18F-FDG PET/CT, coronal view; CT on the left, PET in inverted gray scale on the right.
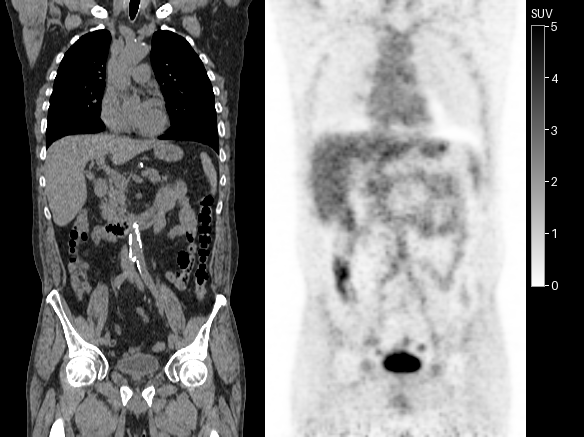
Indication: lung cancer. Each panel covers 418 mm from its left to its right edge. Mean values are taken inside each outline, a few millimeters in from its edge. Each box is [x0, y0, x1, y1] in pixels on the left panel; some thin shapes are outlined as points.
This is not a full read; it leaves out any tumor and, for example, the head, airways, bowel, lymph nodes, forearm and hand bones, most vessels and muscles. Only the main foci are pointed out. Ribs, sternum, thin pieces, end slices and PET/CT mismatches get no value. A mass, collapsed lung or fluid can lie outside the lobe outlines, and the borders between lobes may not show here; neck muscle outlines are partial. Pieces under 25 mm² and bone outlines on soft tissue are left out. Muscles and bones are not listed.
The plane lies in the middle of the trunk.
Urinary bladder [117, 353, 158, 374]: peak above SUV 5, the top of the scale. Liver, [45, 133, 163, 226], SUVmean 2.7. The left lower lobe is at [160, 122, 218, 151], SUVmean 0.1. Right lower lobe [46, 118, 103, 145]: SUVmean 0.5. Right middle lobe [48, 83, 104, 125]: SUVmean 0.6. The left upper lobe is at [150, 32, 215, 127], SUVmean 0.6. Right upper lobe, [54, 30, 110, 83], SUVmean 0.6. The pancreas is at [101, 184, 124, 222] and [146, 169, 159, 183] and [161, 176, 166, 179], SUVmean 2.1. Spleen [200, 152, 216, 192]: SUVmean 2.0. The stomach is at [153, 141, 183, 160], SUVmean 2.5. Left thyroid lobe: [139, 0, 148, 10]. The right thyroid lobe is at [122, 0, 128, 10]. The myocardium is at outline 150,99 160,101 169,118 166,130 153,136 141,134 134,128 136,126 145,131 152,131 160,127 160,114 156,107 148,102, SUVmean 1.4. The left atrium is at [130, 101, 146, 125], SUVmean 2.5. Right atrium, [100, 92, 129, 130], SUVmean 1.9. Left ventricle [137, 103, 160, 130]: SUVmean 2.1. Aorta, [113, 43, 148, 104] and [128, 229, 141, 256], SUVmean 2.2. Left iliac artery, outline 137,255 143,255 145,267 155,290 159,294 161,312 154,294 139,273 and [169, 334, 173, 338], SUVmean 1.8. Right common iliac artery: outline 130,255 135,255 136,258 129,268 129,273 122,279 118,286 114,286 113,281 116,276 123,270 126,270 127,266 130,265. The right iliac artery is at [100, 332, 108, 342]. The left external iliac vein is at [168, 338, 173, 348]. The left common iliac vein is at [130, 266, 135, 278]. The left iliac vein is at [139, 285, 141, 288]. Right external iliac vein: [102, 339, 108, 344]. The right common iliac vein is at [121, 263, 126, 267]. The inferior vena cava is at [121, 246, 127, 262]. Portal and splenic vein outline 97,158 104,158 103,164 106,167 124,176 126,187 114,183 111,174 106,172 101,164 97,164 95,160 and [141, 171, 146, 175]: SUVmean 2.4. Pulmonary artery, [130, 64, 149, 82], SUVmean 2.4.
Further areas of uptake in the abdomen or pelvis: [74, 268, 81, 280]; peak above SUV 5, the top of the scale.